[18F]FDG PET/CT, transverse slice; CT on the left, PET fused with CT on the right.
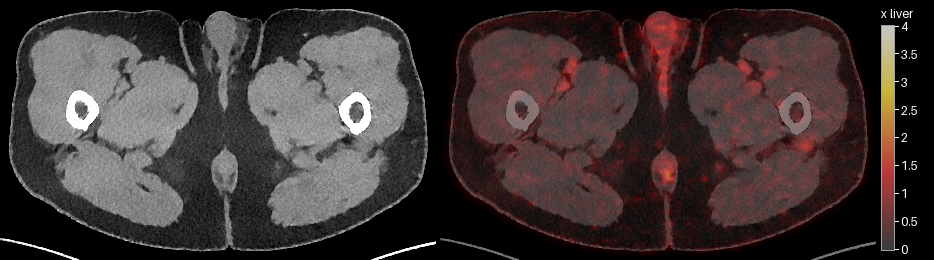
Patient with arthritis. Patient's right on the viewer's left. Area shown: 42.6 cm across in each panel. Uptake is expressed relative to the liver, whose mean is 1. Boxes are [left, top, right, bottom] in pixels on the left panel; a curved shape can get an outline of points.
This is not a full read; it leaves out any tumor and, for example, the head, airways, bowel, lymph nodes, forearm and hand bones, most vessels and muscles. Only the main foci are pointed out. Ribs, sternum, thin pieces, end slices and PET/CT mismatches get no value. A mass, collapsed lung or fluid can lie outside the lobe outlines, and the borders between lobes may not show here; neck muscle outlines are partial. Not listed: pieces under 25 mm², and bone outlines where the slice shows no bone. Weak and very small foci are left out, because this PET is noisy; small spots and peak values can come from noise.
Upper thighs.
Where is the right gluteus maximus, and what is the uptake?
At [62, 147, 177, 221]; mean uptake 0.3 times the liver's.
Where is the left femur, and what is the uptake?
At [338, 90, 371, 134]; mean uptake 0.3 times the liver's.
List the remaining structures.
Right femur: [65, 89, 99, 129]; mean uptake 0.2 times the liver's
Left gluteus maximus: [276, 148, 380, 221]; mean uptake 0.3 times the liver's